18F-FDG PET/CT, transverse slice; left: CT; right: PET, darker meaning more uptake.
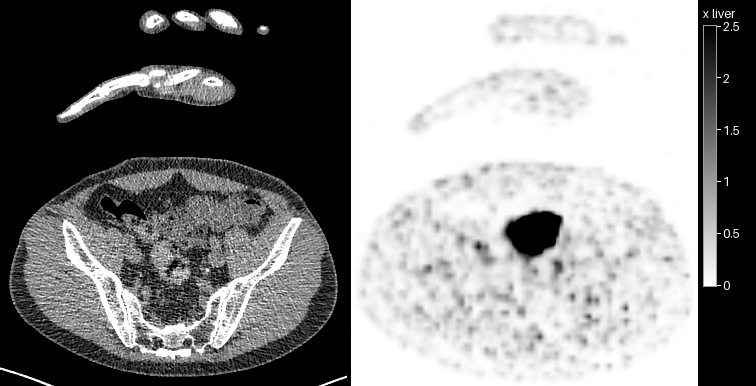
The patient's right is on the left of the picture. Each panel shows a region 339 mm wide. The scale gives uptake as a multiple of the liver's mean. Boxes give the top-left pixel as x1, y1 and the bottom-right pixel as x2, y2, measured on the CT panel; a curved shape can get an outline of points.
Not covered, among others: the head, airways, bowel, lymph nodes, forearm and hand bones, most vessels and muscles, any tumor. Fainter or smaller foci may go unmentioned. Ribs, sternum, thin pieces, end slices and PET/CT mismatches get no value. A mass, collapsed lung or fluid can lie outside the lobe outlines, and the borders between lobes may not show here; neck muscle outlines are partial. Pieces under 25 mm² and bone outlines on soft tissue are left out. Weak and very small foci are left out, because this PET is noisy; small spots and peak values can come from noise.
The slice passes through the pelvis.
The left iliac artery is at x1=209 y1=236 x2=221 y2=247. The right iliac artery is at x1=125 y1=233 x2=134 y2=246. Left iliac vein, x1=208 y1=248 x2=224 y2=267, mean uptake 0.5 times the liver's. Right iliac vein: x1=126 y1=245 x2=141 y2=263. Left gluteus maximus outline 296,305 304,305 304,313 295,326 239,355 219,356 249,328 264,324: mean uptake 0.3 times the liver's. Right gluteus maximus, outline 38,294 56,297 101,325 118,337 133,356 111,352 57,323 38,303, mean uptake 0.3 times the liver's. Left gluteus medius, outline 311,237 318,237 321,242 315,287 302,298 245,323 252,302 272,282 296,266, mean uptake 0.2 times the liver's. The right gluteus medius is at outline 34,225 44,233 48,252 56,266 102,308 104,313 101,316 61,296 35,295 26,276 26,236, mean uptake 0.2 times the liver's. The left gluteus minimus is at outline 299,227 307,228 311,236 295,266 262,286 262,280 282,266 292,236, mean uptake 0.3 times the liver's. Right gluteus minimus outline 49,222 57,225 68,258 93,282 93,292 57,263 49,246 46,227: mean uptake 0.3 times the liver's. Left iliopsoas x1=223 y1=214 x2=290 y2=276: mean uptake 0.3 times the liver's. Right iliopsoas x1=63 y1=207 x2=122 y2=269: mean uptake 0.4 times the liver's. Left ilium outline 292,217 301,217 301,223 291,236 284,261 251,288 238,324 222,346 215,346 225,288 232,280 245,276 262,263: mean uptake 0.5 times the liver's. The right ilium is at outline 65,219 76,228 91,255 121,282 122,303 128,316 128,332 124,340 109,321 94,280 66,253 62,226, mean uptake 0.5 times the liver's. Sacrum, x1=123 y1=288 x2=225 y2=358, mean uptake 0.3 times the liver's.
Further areas of uptake in the abdomen or pelvis: x1=155 y1=211 x2=210 y2=256; peak above 2.5 times the liver's mean, the top of the scale.